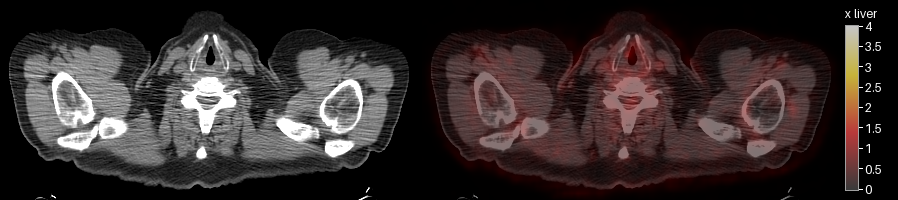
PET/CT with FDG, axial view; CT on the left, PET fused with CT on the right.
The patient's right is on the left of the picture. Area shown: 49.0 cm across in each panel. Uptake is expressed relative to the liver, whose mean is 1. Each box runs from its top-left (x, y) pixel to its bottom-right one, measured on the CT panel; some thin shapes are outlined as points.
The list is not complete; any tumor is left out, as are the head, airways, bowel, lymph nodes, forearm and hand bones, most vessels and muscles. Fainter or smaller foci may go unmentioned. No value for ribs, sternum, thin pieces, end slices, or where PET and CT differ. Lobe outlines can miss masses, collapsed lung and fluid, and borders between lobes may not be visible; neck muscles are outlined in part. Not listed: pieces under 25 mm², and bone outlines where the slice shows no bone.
The slice passes through the lower neck.
[{"structure": "left deep back muscles (part)", "location": "(212, 115) to (236, 150)", "uptake": "mean uptake 0.3 times the liver's"}, {"structure": "right deep back muscles (part)", "location": "(172, 113) to (196, 148)", "uptake": "mean uptake 0.4 times the liver's"}, {"structure": "left clavicle", "location": "(278, 119) to (318, 140)", "uptake": "mean uptake 0.2 times the liver's"}, {"structure": "right clavicle", "location": "(99, 118) to (126, 137)", "uptake": "mean uptake 0.3 times the liver's"}, {"structure": "left humerus", "location": "(320, 79) to (362, 133)", "uptake": "mean uptake 0.2 times the liver's"}, {"structure": "right humerus", "location": "(52, 72) to (93, 128)", "uptake": "mean uptake 0.3 times the liver's"}, {"structure": "left scapula", "location": "(326, 138) to (353, 155)", "uptake": "mean uptake 0.3 times the liver's"}, {"structure": "right scapula", "location": "(59, 124) to (98, 149)", "uptake": "mean uptake 0.2 times the liver's"}, {"structure": "vertebrae (parts of four levels)", "location": "(201, 78) to (216, 83) and outline (198, 82) (213, 86) (219, 83) (223, 86) (224, 93) (236, 90) (238, 92) (232, 96) (233, 105) (207, 114) (222, 98) (219, 95) (201, 94) (191, 99) (184, 98) (182, 91) (192, 92) (193, 85) and outline (182, 99) (193, 99) (201, 109) (206, 111) (207, 115) (212, 115) (211, 126) (207, 133) (201, 130) (200, 111) (197, 106) (187, 101) (182, 102) and (183, 102) to (197, 108) and (197, 148) to (205, 157)"}]